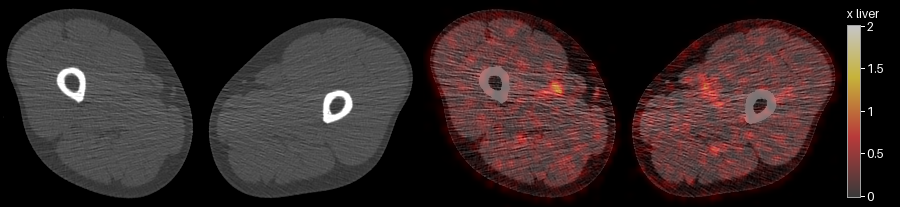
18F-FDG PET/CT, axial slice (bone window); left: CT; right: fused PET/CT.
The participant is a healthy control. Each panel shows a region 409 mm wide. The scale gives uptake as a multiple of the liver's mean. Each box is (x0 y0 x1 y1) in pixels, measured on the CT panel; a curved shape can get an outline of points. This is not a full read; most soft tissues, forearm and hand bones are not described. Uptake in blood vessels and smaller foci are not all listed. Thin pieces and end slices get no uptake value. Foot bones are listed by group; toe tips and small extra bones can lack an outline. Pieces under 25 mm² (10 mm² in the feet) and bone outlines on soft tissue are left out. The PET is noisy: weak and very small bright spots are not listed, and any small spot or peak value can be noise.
The slice passes through the thighs.
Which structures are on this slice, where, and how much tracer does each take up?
Structures:
Left femur: (322 89 353 123); mean uptake 0.1 times the liver's
Right femur: (56 66 86 102); mean uptake 0.1 times the liver's